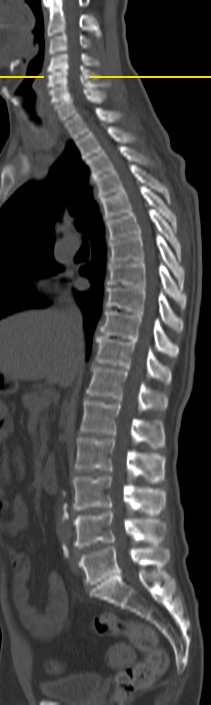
Sagittal CT along the spine; the yellow line, broken over the vertebra, marks the level of the next picture.
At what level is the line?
The line runs through the body of C5.
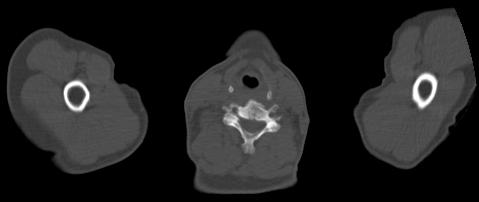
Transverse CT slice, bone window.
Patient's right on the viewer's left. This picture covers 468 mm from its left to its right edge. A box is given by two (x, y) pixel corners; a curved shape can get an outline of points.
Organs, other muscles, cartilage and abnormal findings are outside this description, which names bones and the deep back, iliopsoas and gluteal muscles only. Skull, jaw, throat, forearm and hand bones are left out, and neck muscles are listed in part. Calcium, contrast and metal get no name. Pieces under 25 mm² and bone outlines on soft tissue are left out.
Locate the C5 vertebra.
Outline (249, 100) (261, 103) (266, 110) (278, 105) (268, 116) (281, 117) (276, 122) (278, 130) (265, 132) (254, 140) (253, 153) (245, 152) (245, 140) (240, 131) (223, 121) (230, 117) (238, 120) (246, 133) (259, 133) (266, 126) (265, 121) (243, 118) (235, 106) (230, 112) (222, 107) (231, 103) (244, 107).
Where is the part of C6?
At (225, 113)-(238, 119).
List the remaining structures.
Left humerus: (412, 71)-(437, 110)
Right humerus: (63, 79)-(89, 113)